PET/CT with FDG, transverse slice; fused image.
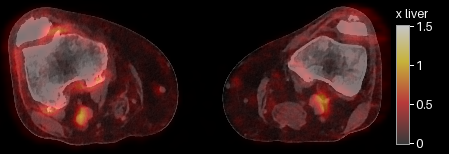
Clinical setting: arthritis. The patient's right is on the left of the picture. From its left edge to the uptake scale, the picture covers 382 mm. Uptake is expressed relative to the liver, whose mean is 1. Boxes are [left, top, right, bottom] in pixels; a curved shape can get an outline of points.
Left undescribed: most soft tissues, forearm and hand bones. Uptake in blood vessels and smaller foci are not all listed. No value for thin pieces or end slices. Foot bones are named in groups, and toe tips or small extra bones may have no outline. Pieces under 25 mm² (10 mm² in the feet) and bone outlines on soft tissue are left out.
Knee region.
| Structure | Location | Uptake |
|---|---|---|
| left femur | [289, 35, 366, 95] | mean uptake 0.1 times the liver's |
| right femur | [23, 30, 108, 111] | mean uptake 0.1 times the liver's |
| left patella | [336, 14, 369, 36] | mean uptake 0.2 times the liver's |
| right patella | [15, 15, 51, 46] | mean uptake 0.1 times the liver's |